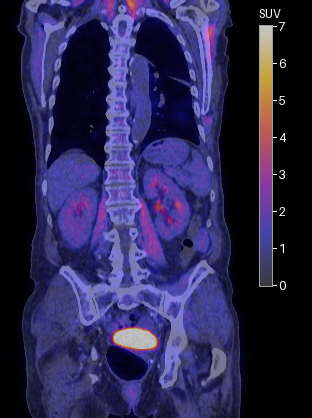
18F-FDG PET/CT, coronal reformat; PET fused with CT.
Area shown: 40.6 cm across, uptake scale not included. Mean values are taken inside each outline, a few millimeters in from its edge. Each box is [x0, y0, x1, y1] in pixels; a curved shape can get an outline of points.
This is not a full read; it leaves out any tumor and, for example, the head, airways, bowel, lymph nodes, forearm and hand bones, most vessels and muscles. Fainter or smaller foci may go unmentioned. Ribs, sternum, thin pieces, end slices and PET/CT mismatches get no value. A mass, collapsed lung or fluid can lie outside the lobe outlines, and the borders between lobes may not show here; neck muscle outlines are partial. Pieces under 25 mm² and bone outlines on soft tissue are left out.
The plane lies in the back part of the trunk.
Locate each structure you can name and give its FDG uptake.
Urinary bladder, [111, 326, 158, 350], peak over SUV 7, where the scale ends. Left kidney, [143, 169, 189, 239], SUVmean about 2.0, above the liver. Right kidney, [57, 187, 97, 246], SUVmean about 1.9, above the liver. The liver is at [47, 152, 99, 211], SUVmean about 1.3. The left lower lobe is at [141, 67, 197, 151], SUVmean about 0.5, well below the liver. The right lower lobe is at [47, 67, 108, 166], SUVmean about 0.4, well below the liver. The left upper lobe is at [136, 19, 188, 80], SUVmean about 0.5, well below the liver. Right upper lobe, [59, 21, 108, 87], SUVmean about 0.4, well below the liver. Spleen, [165, 150, 208, 196], SUVmean about 1.5, above the liver. Stomach, [156, 139, 188, 164], SUVmean about 1.5, above the liver. The aorta is at [130, 54, 150, 143], SUVmean about 1.1, below the liver. Left deep back muscles, [125, 0, 141, 14], overlapped by the focus. The right deep back muscles are at [101, 0, 117, 20], overlapped by the focus. The left gluteus maximus is at [198, 394, 215, 413], SUVmean about 0.7. Right gluteus maximus [40, 356, 81, 417] and [35, 319, 63, 355]: SUVmean about 0.8. Left gluteus medius [191, 274, 229, 344]: SUVmean about 1.1. Right gluteus medius [42, 274, 76, 335]: SUVmean about 0.9. The left gluteus minimus is at [187, 319, 198, 336]. Left psoas [138, 195, 161, 263]: SUVmean about 2.6. Left iliopsoas, [169, 272, 188, 291], SUVmean about 1.6. Right psoas [94, 193, 105, 239]: SUVmean about 2.4. The left hip bone is at outline 200,261 205,261 213,271 197,283 182,306 182,329 186,342 178,354 180,363 175,369 175,380 168,387 162,387 159,379 164,372 165,349 167,348 167,341 171,331 171,322 166,316 162,316 164,292 168,292 171,296 182,294 187,288 189,277 195,266, SUVmean about 1.2. Right ilium outline 61,266 69,266 74,275 84,285 89,285 90,287 89,295 96,318 88,325 81,321 77,298 71,283 59,273: SUVmean about 1.3. Right ischium at [89, 373, 97, 383]. Right hip bone: [91, 347, 96, 359]. Sacrum, [90, 283, 163, 318], SUVmean about 1.2. Left clavicle: [170, 0, 185, 8]. Right clavicle: [51, 0, 67, 5]. Left femur [208, 347, 225, 380]: SUVmean about 0.4. Left humerus, [199, 0, 218, 16], SUVmean about 0.6. The left scapula is at outline 191,4 198,6 207,17 211,78 208,108 204,113 201,111 203,71 197,34 188,21 176,18 176,7 190,6, SUVmean about 1.1. Right scapula outline 62,21 62,27 51,31 45,43 42,64 42,91 44,96 44,106 42,106 42,58 46,38 44,24 49,22 53,26 and [26, 0, 45, 12]: SUVmean about 0.8. The vertebrae (parts of 17 levels) are at [118, 6, 125, 12] and [136, 7, 144, 16] and [101, 9, 105, 12] and [113, 13, 133, 23] and [110, 22, 131, 40] and [111, 41, 130, 55] and [108, 54, 128, 70] and [109, 69, 126, 83] and [107, 82, 125, 98] and [107, 97, 128, 113] and [106, 114, 129, 128] and [107, 131, 131, 145] and [106, 148, 133, 162] and [104, 165, 133, 183] and [106, 186, 138, 203] and [107, 206, 138, 224] and outline 112,229 117,232 117,246 119,247 119,256 115,242 106,239 106,236 104,235 104,232 109,232 and [130, 229, 136, 239] and [129, 244, 145, 267] and [109, 246, 122, 271] and [98, 262, 121, 280] and [132, 262, 149, 278], SUVmean about 1.6. The right ribs are at [102, 22, 106, 27] and [66, 26, 74, 36] and [109, 37, 111, 44] and [59, 43, 66, 53] and [54, 60, 60, 70] and [53, 77, 58, 89] and [49, 96, 54, 110] and [49, 118, 53, 134] and [45, 144, 50, 160] and [42, 180, 45, 194] and [47, 214, 50, 224]. The left ribs are at outline 147,9 152,9 153,11 160,11 163,13 171,22 172,27 166,21 158,18 157,16 149,16 146,12 and [134, 24, 138, 29] and [176, 36, 184, 46] and [132, 39, 134, 44] and [184, 51, 191, 63] and [189, 69, 194, 81] and [191, 86, 196, 96] and [194, 103, 198, 117] and [198, 126, 204, 141] and [207, 156, 211, 168] and [211, 189, 213, 200] and [207, 217, 210, 226].
Increased uptake in or close to the left kidney lies at [157, 204, 160, 207]; peak SUV 4.2 in this picture.
Focal uptake in the left deep back muscles, at [125, 0, 138, 18]: peak SUV 4.8 in this picture. There is a focus of increased uptake at the level of the chest, 14 cm left of the midline, next to the left scapula (peak SUV 4.0 in this picture), at [208, 24, 213, 55]. There is a focus of increased uptake in the right deep back muscles (peak SUV 3.6 in this picture), at [106, 0, 113, 16].